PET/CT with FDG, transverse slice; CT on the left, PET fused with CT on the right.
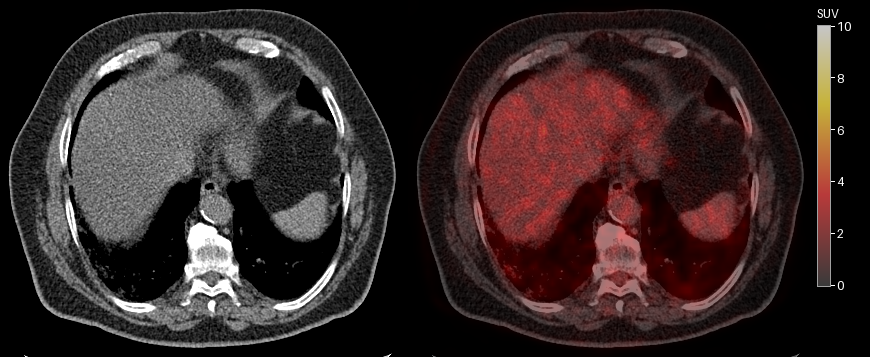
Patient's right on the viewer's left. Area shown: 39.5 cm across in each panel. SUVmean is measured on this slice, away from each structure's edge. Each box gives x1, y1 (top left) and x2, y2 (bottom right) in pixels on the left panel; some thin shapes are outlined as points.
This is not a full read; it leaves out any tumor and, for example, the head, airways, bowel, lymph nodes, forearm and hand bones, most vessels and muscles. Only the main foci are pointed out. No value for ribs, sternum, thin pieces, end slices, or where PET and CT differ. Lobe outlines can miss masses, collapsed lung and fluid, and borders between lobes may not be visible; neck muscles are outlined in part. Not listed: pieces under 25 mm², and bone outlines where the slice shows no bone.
Level of the lung bases and upper abdomen.
| Structure | Location | Uptake |
|---|---|---|
| liver | x1=72 y1=72 x2=219 y2=238 | SUVmean 2.3 |
| left lower lobe | x1=228 y1=181 x2=341 y2=298 | SUVmean 1.1 |
| right lower lobe | outline 194,179 198,181 198,198 182,220 181,245 186,248 177,249 178,253 183,253 179,258 185,256 185,260 177,268 174,265 173,268 150,270 152,274 157,272 149,279 156,278 159,289 169,284 150,298 153,290 143,292 142,289 150,285 154,288 156,283 144,280 147,270 142,273 134,269 131,264 124,263 127,260 119,254 129,251 135,256 134,250 137,252 143,248 150,238 151,228 157,225 163,204 174,187 and x1=79 y1=233 x2=93 y2=243 and x1=115 y1=275 x2=125 y2=287 and x1=107 y1=282 x2=116 y2=289 | SUVmean 1.0 |
| right middle lobe | outline 115,72 119,73 116,80 106,84 88,99 77,120 83,102 92,91 92,88 105,76 | - |
| left upper lobe | x1=297 y1=78 x2=331 y2=118 | - |
| spleen | x1=274 y1=192 x2=325 y2=234 | SUVmean 2.3 |
| myocardium | x1=225 y1=133 x2=258 y2=172 | - |
| right ventricle | x1=197 y1=109 x2=225 y2=137 | - |
| aorta | x1=200 y1=195 x2=233 y2=224 | SUVmean 2.1 |
| inferior vena cava | x1=172 y1=152 x2=194 y2=178 | SUVmean 2.1 |
| left deep back muscles | x1=217 y1=298 x2=265 y2=321 | SUVmean 0.8 |
| right deep back muscles | x1=155 y1=296 x2=205 y2=321 | SUVmean 0.9 |
| vertebrae (parts of three levels) | x1=190 y1=235 x2=230 y2=249 and x1=191 y1=256 x2=233 y2=274 and x1=182 y1=282 x2=239 y2=305 and x1=208 y1=301 x2=214 y2=309 | - |
| right ribs | x1=61 y1=120 x2=70 y2=163 and x1=66 y1=201 x2=78 y2=243 and x1=114 y1=297 x2=155 y2=311 | - |
| left ribs | outline 323,87 329,92 338,109 342,125 340,134 322,92 and x1=342 y1=175 x2=349 y2=212 and outline 334,261 336,261 335,265 324,283 301,305 288,309 274,307 305,295 and x1=231 y1=269 x2=239 y2=283 | - |